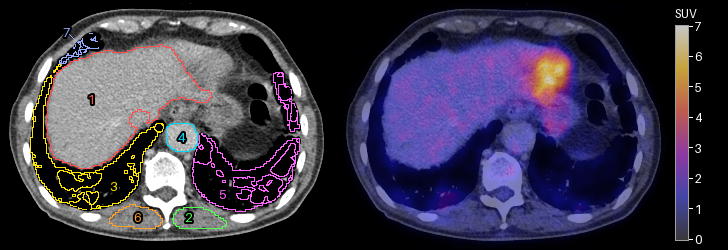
PET/CT with FDG, axial slice; CT on the left, PET fused with CT on the right.
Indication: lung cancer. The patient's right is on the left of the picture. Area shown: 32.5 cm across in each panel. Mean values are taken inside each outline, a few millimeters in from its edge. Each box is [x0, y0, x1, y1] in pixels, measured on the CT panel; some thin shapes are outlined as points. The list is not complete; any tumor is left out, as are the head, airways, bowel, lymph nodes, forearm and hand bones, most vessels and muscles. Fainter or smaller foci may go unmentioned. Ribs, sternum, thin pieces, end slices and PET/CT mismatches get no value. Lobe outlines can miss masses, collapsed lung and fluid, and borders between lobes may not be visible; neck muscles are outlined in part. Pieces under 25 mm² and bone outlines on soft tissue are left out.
Level of the lung bases and upper abdomen.
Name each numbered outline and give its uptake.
1: liver, SUVmean about 1.7
2: left deep back muscles, SUVmean about 0.9
3: right lower lobe, SUVmean about 0.9
4: aorta, SUVmean about 1.3
5: left lower lobe, SUVmean about 1.0
6: right deep back muscles, SUVmean about 0.9
7: right middle lobe
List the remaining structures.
Left upper lobe: [243, 35, 282, 72]
Spleen: [244, 155, 254, 157]
Stomach: [203, 92, 243, 136]; SUVmean about 2.1
Myocardium: [204, 50, 232, 80]; peak SUV 6.7 in this picture
Right ventricle: [175, 43, 211, 63]
Inferior vena cava: [130, 110, 148, 126]
Vertebra: [144, 152, 185, 228]; SUVmean about 1.5
Right ribs: [38, 58, 51, 80] and [26, 103, 32, 120] and [24, 143, 29, 162] and [39, 186, 55, 205] and [81, 214, 98, 220]
Left ribs: [289, 72, 300, 94] and [301, 113, 306, 134] and [298, 152, 305, 169] and [276, 187, 294, 208] and [232, 214, 254, 222]